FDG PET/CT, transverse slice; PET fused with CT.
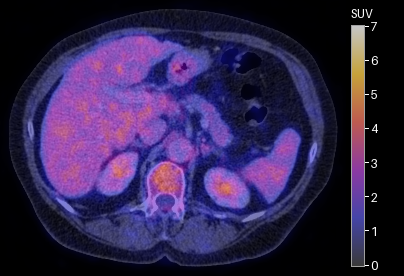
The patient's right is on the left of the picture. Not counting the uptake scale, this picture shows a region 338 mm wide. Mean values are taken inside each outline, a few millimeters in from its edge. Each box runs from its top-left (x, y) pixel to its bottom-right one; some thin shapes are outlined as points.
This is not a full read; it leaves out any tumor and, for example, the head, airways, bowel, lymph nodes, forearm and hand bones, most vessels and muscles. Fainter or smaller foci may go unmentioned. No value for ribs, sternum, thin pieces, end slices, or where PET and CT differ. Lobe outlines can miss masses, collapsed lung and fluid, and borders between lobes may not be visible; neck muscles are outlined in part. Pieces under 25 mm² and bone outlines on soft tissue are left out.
Abdomen.
| Structure | Location | Uptake |
|---|---|---|
| left adrenal | (200, 139) to (222, 155) | - |
| right adrenal | (130, 140) to (145, 147) | - |
| left kidney | (204, 168) to (249, 207) | mean SUV 2.8 |
| right kidney | (97, 152) to (137, 195) | mean SUV 2.9 |
| liver | (40, 35) to (183, 196) | mean SUV 2.7 |
| pancreas | outline (190, 94) (197, 94) (214, 106) (233, 136) (231, 141) (223, 145) (212, 138) (209, 120) (183, 104) | mean SUV 1.9 |
| spleen | (243, 128) to (300, 202) | mean SUV 2.5 |
| stomach with its contents | (167, 49) to (211, 84) | mean SUV 2.1 |
| aorta | (167, 137) to (191, 161) | mean SUV 2.0 |
| IVC | (140, 119) to (166, 144) | mean SUV 2.3 |
| portal or splenic vein | (104, 86) to (157, 105) and (200, 117) to (208, 128) | mean SUV 2.2 |
| left paraspinal muscles | (172, 216) to (231, 250) | mean SUV 0.9 |
| right paraspinal muscles | (92, 216) to (157, 247) | mean SUV 0.9 |
| vertebra | (130, 162) to (185, 221) | mean SUV 3.4 |
| right ribs | (27, 120) to (32, 138) and (57, 199) to (72, 211) | - |
| left ribs | (311, 142) to (316, 161) and (243, 211) to (265, 221) | - |
Increased uptake in or close to the left kidney lies at (222, 185) to (229, 192); SUV up to 4.6 here.